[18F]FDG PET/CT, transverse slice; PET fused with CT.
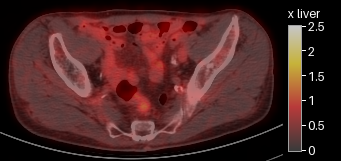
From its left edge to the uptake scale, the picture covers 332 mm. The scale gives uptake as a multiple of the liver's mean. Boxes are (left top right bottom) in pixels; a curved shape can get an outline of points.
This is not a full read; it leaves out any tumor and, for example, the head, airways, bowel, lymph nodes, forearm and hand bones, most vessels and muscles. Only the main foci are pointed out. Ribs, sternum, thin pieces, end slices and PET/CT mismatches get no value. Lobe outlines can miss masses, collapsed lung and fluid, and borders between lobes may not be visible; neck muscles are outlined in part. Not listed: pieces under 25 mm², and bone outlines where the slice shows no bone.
Pelvic level.
Structures:
- Left iliac artery: (182 43 186 52)
- Right iliac artery: (97 37 102 51)
- Left iliac vein: (177 48 186 61)
- Right iliac vein: (101 44 105 50)
- Left gluteus maximus: outline 248,91 254,92 255,101 246,113 213,124 188,137 178,136 177,132 182,126 210,107; about 0.2 x liver
- Right gluteus maximus: (23 94 109 141); about 0.3 x liver
- Left gluteus medius: outline 258,33 265,38 267,45 266,64 258,82 210,100 224,78 250,56; about 0.3 x liver
- Right gluteus medius: (15 37 55 96); about 0.3 x liver
- Left gluteus minimus: outline 245,22 254,30 249,52 242,62 216,81 216,75 237,51 241,41 241,25; about 0.2 x liver
- Right gluteus minimus: outline 38,31 44,38 49,64 68,89 49,80 37,65 32,47 33,37; about 0.3 x liver
- Left iliopsoas muscle: (183 17 229 60); about 0.3 x liver
- Right iliopsoas muscle: (51 21 98 63); about 0.3 x liver
- Left iliac bone: outline 235,15 238,37 233,54 215,75 189,115 184,112 189,82 197,65 216,49; about 0.4 x liver
- Right iliac bone: (49 34 90 96); about 0.4 x liver
- Sacrum: outline 180,110 181,121 173,133 159,132 150,139 136,140 126,134 112,137 107,129 108,124 112,123 123,133 129,134 134,121 151,121 153,129 159,131; about 0.3 x liver